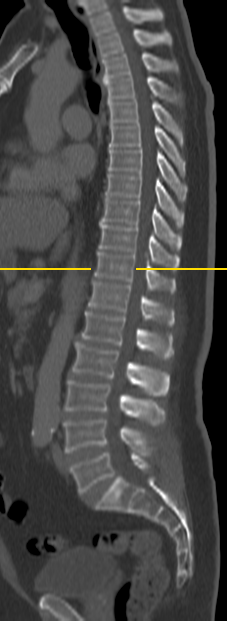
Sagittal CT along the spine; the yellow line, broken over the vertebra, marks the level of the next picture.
The line crosses the T11 vertebral body.
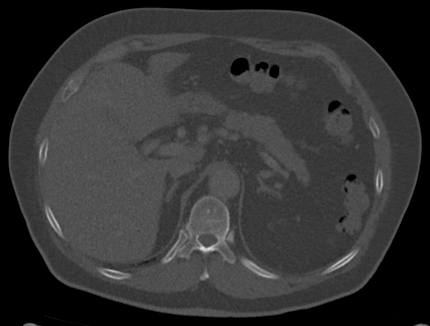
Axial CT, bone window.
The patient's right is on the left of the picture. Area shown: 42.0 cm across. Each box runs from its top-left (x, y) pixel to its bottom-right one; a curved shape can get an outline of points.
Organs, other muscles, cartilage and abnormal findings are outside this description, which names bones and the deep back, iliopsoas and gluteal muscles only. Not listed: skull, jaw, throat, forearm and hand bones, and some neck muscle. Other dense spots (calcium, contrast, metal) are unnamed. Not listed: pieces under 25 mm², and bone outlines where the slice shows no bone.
| Structure | Location |
|---|---|
| part of T10 | (201, 268) to (207, 279) |
| T11 vertebra | (177, 196) to (235, 263) |
| left 8th rib | (370, 119) to (378, 138) |
| left 9th rib | (376, 170) to (381, 193) |
| left 10th rib | (322, 251) to (357, 273) |
| left 11th rib | (241, 257) to (276, 278) and (228, 233) to (232, 242) |
| right 7th rib | (62, 80) to (78, 99) |
| right 8th rib | (39, 140) to (47, 164) |
| right 9th rib | (45, 207) to (64, 238) |
| right 10th rib | (99, 268) to (130, 278) |
| right 11th rib | (162, 230) to (186, 263) |
| left deep back muscles | (210, 257) to (276, 296) |
| right deep back muscles | (140, 256) to (200, 289) |